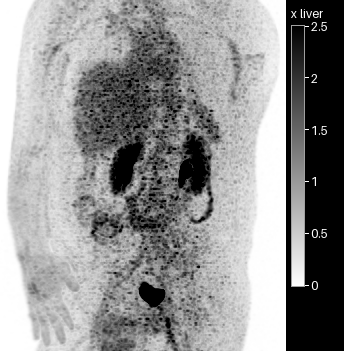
MIP of an FDG PET scan, left anterior oblique view, rotated 35°, from the shoulders to the upper thighs; darker means more uptake.
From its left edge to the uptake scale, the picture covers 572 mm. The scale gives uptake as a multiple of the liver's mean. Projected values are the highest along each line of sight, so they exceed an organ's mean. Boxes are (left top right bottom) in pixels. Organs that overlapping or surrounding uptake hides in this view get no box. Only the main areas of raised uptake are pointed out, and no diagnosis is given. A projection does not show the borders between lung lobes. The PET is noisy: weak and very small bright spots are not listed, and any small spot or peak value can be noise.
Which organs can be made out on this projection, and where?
Visible uptake, head to foot:
- Right thyroid lobe: (126 0 140 12); projected value about 1.2 x the liver's mean
- Liver: (74 61 186 164); projected value about 1.7 x the liver's mean
- Spleen: (179 91 223 143); projected value about 1.5 x the liver's mean
- Left kidney: (176 128 211 197); peak over 2.5 x liver, where the scale ends
- Right kidney: (104 132 147 203); peak over 2.5 x liver, where the scale ends
- Urinary bladder: (136 279 168 308); peak over 2.5 x liver, where the scale ends
Further increased uptake at (165 316 174 341), (93 217 109 226), (146 216 159 225) and (129 215 136 226) (brightest of these: peak over 2.5 x liver, where the scale ends) lies outside the named organs, though on this projection it may overlap them.